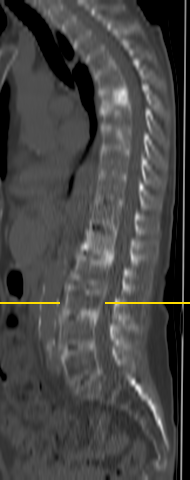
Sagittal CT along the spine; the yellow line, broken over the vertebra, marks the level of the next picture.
Level: L3.
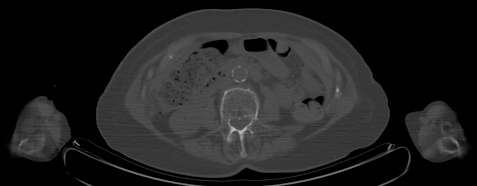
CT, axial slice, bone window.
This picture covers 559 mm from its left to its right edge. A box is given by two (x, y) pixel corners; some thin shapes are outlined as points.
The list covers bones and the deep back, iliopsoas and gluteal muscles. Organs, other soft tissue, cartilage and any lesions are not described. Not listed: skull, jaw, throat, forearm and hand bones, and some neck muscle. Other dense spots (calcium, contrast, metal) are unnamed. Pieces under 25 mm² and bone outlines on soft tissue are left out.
Anatomy:
L3 vertebra: (219, 88)-(268, 156)
Left deep back muscles: (248, 133)-(290, 160)
Right deep back muscles: (189, 141)-(238, 163)
Left psoas: (263, 91)-(277, 121)
Right psoas: (203, 101)-(216, 128)